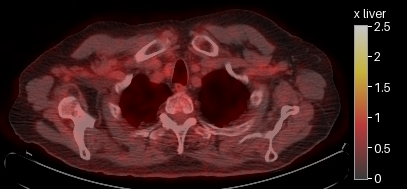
FDG PET/CT, axial slice; PET fused with CT.
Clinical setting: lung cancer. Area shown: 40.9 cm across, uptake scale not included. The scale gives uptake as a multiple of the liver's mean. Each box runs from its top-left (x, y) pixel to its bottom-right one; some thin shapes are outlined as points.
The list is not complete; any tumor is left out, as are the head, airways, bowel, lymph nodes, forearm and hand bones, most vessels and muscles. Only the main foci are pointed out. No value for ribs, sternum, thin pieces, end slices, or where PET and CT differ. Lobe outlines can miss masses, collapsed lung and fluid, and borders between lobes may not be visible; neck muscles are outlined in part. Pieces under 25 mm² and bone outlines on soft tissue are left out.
The slice passes through the thoracic inlet.
Left upper lobe, (200, 71) to (247, 126), mean uptake 0.3 times the liver's. Right upper lobe, (121, 76) to (171, 126), mean uptake 0.3 times the liver's. The right thyroid lobe is at (167, 51) to (174, 56). Left deep back muscles, (186, 131) to (209, 151), mean uptake 0.4 times the liver's. Right deep back muscles (151, 131) to (175, 152): mean uptake 0.4 times the liver's. Left clavicle (194, 37) to (219, 56): mean uptake 0.4 times the liver's. Right clavicle (134, 41) to (164, 62): mean uptake 0.4 times the liver's. Left scapula at outline (284, 105) (296, 105) (298, 110) (283, 120) (272, 142) (276, 158) (267, 160) (265, 156) (269, 140) (264, 136) (246, 136) (271, 129). The right scapula is at (58, 96) to (95, 158), mean uptake 0.5 times the liver's. The vertebrae (parts of two levels) are at (166, 93) to (192, 113) and (166, 118) to (172, 123) and outline (193, 120) (194, 123) (184, 134) (182, 150) (178, 152) (178, 138) (168, 124) (182, 126) (186, 122) and (196, 127) to (209, 137) and (150, 129) to (162, 138), mean uptake 0.7 times the liver's. Right ribs at (116, 76) to (131, 92) and (111, 104) to (120, 118) and (139, 131) to (147, 135). The left ribs are at (226, 64) to (247, 82) and (250, 92) to (260, 106) and outline (197, 118) (218, 128) (233, 128) (248, 122) (249, 125) (245, 130) (235, 135) (226, 135) (212, 133).